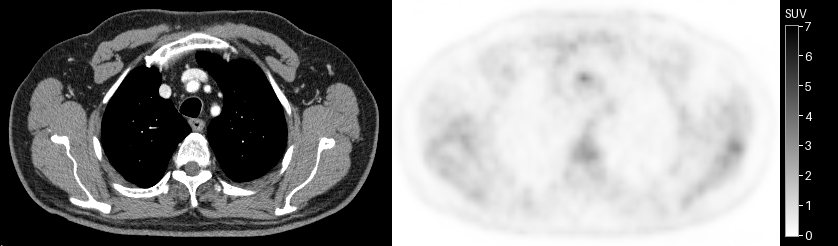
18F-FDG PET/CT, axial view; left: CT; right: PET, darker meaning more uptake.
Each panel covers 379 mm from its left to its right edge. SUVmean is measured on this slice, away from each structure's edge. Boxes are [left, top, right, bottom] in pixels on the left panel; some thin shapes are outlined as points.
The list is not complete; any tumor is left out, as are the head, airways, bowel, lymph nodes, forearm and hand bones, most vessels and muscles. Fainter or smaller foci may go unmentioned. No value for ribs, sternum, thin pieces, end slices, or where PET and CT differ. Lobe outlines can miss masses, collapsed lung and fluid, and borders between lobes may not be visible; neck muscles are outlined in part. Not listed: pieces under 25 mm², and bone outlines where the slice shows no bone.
Chest.
Outlined structures:
- Left upper lobe: [197, 53, 287, 181]; SUVmean 0.3
- Right upper lobe: [101, 67, 190, 188]; SUVmean 0.3
- Left deep back muscles: [198, 184, 225, 206]; SUVmean 0.7
- Right deep back muscles: [161, 182, 188, 206]; SUVmean 0.6
- Left scapula: outline 322,138 330,138 334,144 321,151 312,177 291,196 290,203 295,208 284,213 275,213 275,209 282,208 289,194 311,174
- Right scapula: outline 54,135 68,139 69,153 75,161 80,182 97,201 110,205 108,211 71,201 84,200 86,194 74,175 74,164 65,147 52,140
- Sternum: [167, 33, 224, 59]
- Vertebrae (parts of two levels): [177, 133, 208, 164] and [174, 172, 183, 174] and outline 208,173 210,173 210,177 198,184 194,190 196,199 194,206 188,185 177,180 174,175 197,176 and [164, 185, 168, 192] and [215, 185, 219, 191]; SUVmean 2.1
- Right ribs: [103, 70, 128, 101] and [94, 138, 100, 158] and outline 169,173 162,190 148,197 132,197 123,194 115,188 114,184 126,189 147,189
- Left ribs: [271, 79, 290, 112] and [281, 147, 291, 172] and [223, 183, 251, 194]
There is a focus of increased uptake at the level of the chest, 15 cm left of the midline (peak SUV 3.0 in this picture), at [339, 143, 347, 151].